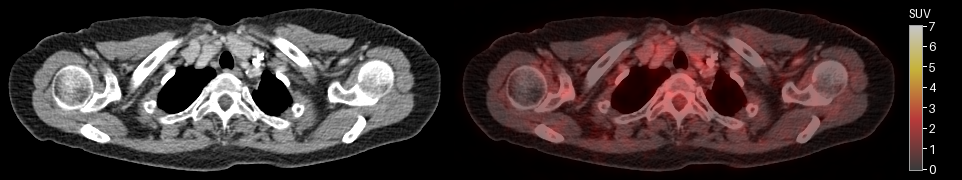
PET/CT with FDG, axial slice; CT on the left, PET fused with CT on the right.
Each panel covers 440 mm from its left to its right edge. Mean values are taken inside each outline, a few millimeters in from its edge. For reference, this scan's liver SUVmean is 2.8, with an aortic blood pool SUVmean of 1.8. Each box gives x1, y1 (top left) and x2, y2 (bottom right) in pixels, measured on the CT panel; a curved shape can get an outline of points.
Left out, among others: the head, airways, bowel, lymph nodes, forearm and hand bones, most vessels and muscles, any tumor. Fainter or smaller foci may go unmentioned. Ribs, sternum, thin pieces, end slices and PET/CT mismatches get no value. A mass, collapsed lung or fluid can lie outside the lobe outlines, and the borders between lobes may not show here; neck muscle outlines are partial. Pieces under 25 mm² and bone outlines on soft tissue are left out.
Lower neck and top of the chest.
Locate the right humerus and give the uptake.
At x1=52 y1=65 x2=93 y2=112; SUVmean 0.5.
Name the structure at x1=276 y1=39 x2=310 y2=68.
Left clavicle, SUVmean 0.7.
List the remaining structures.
Left thyroid lobe: x1=228 y1=39 x2=251 y2=58; SUVmean 1.1, well below the liver
Right thyroid lobe: x1=215 y1=41 x2=221 y2=48
Right clavicle: outline 170,42 175,44 142,81 133,87 131,78 135,70 157,49; SUVmean 0.7
Left ribs: x1=276 y1=73 x2=289 y2=86 and outline 244,88 262,112 286,121 287,125 277,128 258,117 253,107 242,95 and x1=293 y1=104 x2=303 y2=115
Right upper lobe: x1=157 y1=67 x2=213 y2=112; SUVmean 0.6, well below the liver
Left humerus: x1=356 y1=59 x2=393 y2=102; SUVmean 0.6
Left scapula: x1=328 y1=81 x2=374 y2=106 and x1=343 y1=116 x2=366 y2=142; SUVmean 1.0
Vertebrae (parts of two levels): x1=210 y1=73 x2=240 y2=89 and outline 228,92 240,93 241,102 252,110 255,120 248,119 241,112 233,112 224,125 215,111 193,119 197,109 213,93 221,93 216,103 222,112 226,112 234,102
Left upper lobe: x1=253 y1=72 x2=289 y2=114; SUVmean 0.6, well below the liver
Right scapula: x1=82 y1=73 x2=120 y2=111 and x1=79 y1=124 x2=108 y2=141; SUVmean 1.3
Left deep back muscles: x1=230 y1=116 x2=256 y2=139; SUVmean 0.8
Right deep back muscles: x1=191 y1=113 x2=220 y2=139; SUVmean 0.7
Right ribs: x1=162 y1=70 x2=173 y2=85 and outline 207,88 207,96 192,115 170,123 162,122 162,118 165,116 186,110 and x1=145 y1=101 x2=155 y2=112